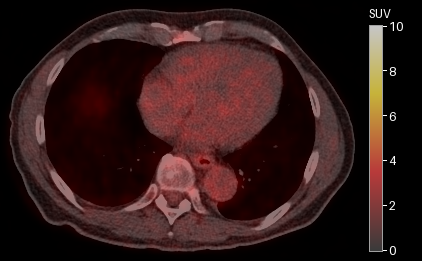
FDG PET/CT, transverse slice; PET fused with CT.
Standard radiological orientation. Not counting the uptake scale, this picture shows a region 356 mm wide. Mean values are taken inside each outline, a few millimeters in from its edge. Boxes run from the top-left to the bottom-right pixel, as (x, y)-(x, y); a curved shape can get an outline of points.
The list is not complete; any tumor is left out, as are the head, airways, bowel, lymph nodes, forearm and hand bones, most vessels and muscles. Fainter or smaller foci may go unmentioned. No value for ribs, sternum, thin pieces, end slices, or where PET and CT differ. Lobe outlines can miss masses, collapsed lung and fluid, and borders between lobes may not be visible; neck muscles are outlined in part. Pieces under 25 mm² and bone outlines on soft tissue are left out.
Thoracic level.
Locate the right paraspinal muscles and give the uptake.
At (120, 209)-(165, 234); mean SUV 1.0.
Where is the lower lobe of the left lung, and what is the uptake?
At (219, 106)-(313, 219); mean SUV 0.7.
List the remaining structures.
Right ribs: (48, 60)-(62, 85) and (37, 117)-(44, 143) and (52, 172)-(82, 210) and (123, 185)-(155, 210)
Heart muscle: outline (252, 52) (270, 55) (278, 63) (281, 71) (278, 103) (272, 117) (258, 133) (242, 142) (226, 143) (222, 137) (235, 134) (253, 123) (265, 108) (273, 83) (268, 64) (262, 60) (242, 63) (218, 88) (205, 94) (196, 106) (192, 98) (226, 63); mean SUV 1.2
Vertebrae (parts of two levels): (159, 157)-(190, 176) and (177, 183)-(193, 194) and (156, 195)-(165, 203) and (180, 200)-(188, 205) and (157, 203)-(190, 223)
Left ribs: (273, 40)-(284, 51) and (309, 89)-(319, 117) and (303, 152)-(318, 183) and (192, 190)-(205, 212) and (254, 204)-(288, 230)
Sternum: (170, 28)-(200, 42)
IVC: (148, 126)-(165, 134)
Aorta: (205, 166)-(238, 200); mean SUV 2.1
Right atrium: (140, 72)-(190, 133); mean SUV 1.9
Upper lobe of the left lung: (277, 52)-(310, 111)
Middle lobe of the right lung: (46, 40)-(161, 111); mean SUV 0.6
Right ventricle: (166, 44)-(251, 97); mean SUV 1.8
Left paraspinal muscles: (176, 215)-(225, 239); mean SUV 1.1
Lower lobe of the right lung: (45, 100)-(168, 205); mean SUV 0.7
Left atrium: (180, 111)-(221, 146); mean SUV 2.0
Left ventricle: (196, 61)-(272, 136); mean SUV 1.8